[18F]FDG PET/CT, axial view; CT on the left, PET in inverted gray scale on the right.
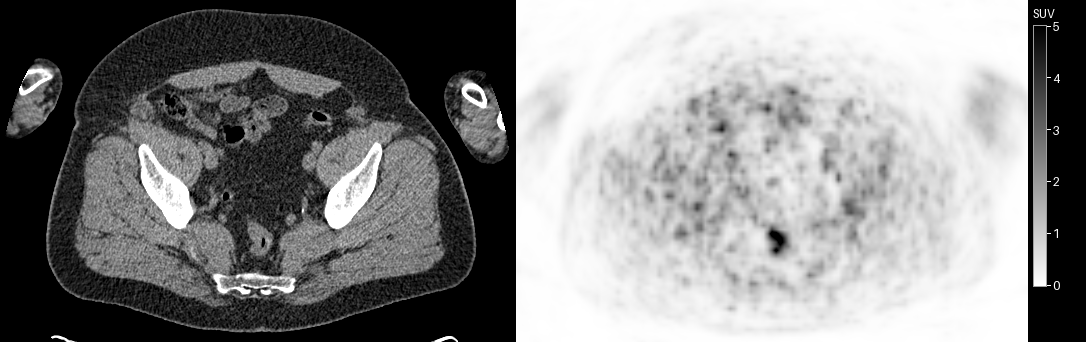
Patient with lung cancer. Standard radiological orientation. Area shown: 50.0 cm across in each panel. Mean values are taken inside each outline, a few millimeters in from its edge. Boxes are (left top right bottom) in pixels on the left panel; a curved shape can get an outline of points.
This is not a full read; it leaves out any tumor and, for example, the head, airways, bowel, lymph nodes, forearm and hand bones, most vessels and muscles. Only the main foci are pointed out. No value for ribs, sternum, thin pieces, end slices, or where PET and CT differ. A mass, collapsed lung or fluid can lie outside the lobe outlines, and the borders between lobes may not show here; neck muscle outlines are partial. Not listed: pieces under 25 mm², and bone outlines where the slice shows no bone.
The slice passes through the pelvis.
| Structure | Location | Uptake |
|---|---|---|
| left external iliac artery | (312 141 322 151) | - |
| right external iliac artery | (198 140 211 151) | - |
| left external iliac vein | (303 150 316 169) | - |
| right external iliac vein | (204 152 217 168) | - |
| left gluteus maximus | (297 233 439 300) | SUVmean 0.7 |
| right gluteus maximus | (78 229 210 299) | SUVmean 0.6 |
| left gluteus medius | (345 146 434 245) | SUVmean 0.8 |
| right gluteus medius | (83 150 162 237) | SUVmean 0.9 |
| left gluteus minimus | outline 395,146 404,147 407,152 393,189 384,202 363,216 361,212 380,182 385,155 | SUVmean 0.9 |
| right gluteus minimus | outline 115,143 125,144 133,152 137,177 159,207 162,219 152,216 127,191 118,171 | SUVmean 1.1 |
| left iliopsoas | (317 123 390 182) | SUVmean 1.1 |
| right iliopsoas | (131 124 199 180) | SUVmean 1.2 |
| left ilium | (324 143 382 228) | SUVmean 1.9 |
| right ilium | (138 144 191 228) | SUVmean 1.8 |
| sacrum | (214 274 294 294) | SUVmean 1.2 |
There is also increased uptake at (253 230 268 252) (peak above SUV 5, the top of the scale), outside the named organs.